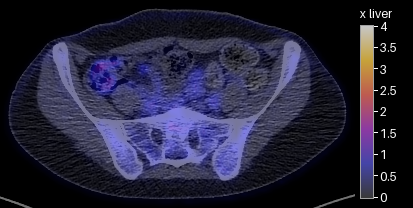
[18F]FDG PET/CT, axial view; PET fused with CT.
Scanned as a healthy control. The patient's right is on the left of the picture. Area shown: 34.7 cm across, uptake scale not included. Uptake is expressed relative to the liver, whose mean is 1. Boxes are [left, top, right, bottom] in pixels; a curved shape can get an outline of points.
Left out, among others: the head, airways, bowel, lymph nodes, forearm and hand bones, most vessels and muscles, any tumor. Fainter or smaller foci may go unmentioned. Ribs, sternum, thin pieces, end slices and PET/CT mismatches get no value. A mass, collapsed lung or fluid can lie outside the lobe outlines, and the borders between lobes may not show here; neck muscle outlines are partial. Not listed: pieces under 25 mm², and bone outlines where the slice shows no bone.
Pelvis.
The left iliac artery is at [212, 88, 219, 95]. The right iliac artery is at [138, 88, 147, 96]. Left iliac vein at [206, 97, 219, 108]. The right iliac vein is at [140, 99, 147, 105]. Left deep back muscles, [181, 165, 208, 178], mean uptake 0.2 times the liver's. Right deep back muscles, [146, 165, 174, 178], mean uptake 0.2 times the liver's. The right gluteus maximus is at [83, 151, 111, 172]. Left gluteus medius outline 302,63 307,66 308,73 308,95 304,105 261,152 249,158 246,146 254,126 283,95: mean uptake 0.2 times the liver's. Right gluteus medius outline 44,71 104,140 107,155 89,152 44,115 37,102 38,77: mean uptake 0.2 times the liver's. The right gluteus minimus is at [54, 66, 65, 92]. Left iliopsoas, outline 278,59 281,59 281,76 262,104 245,115 235,115 230,108 220,104 218,91 231,80 244,86 248,96 264,88, mean uptake 0.2 times the liver's. Right iliopsoas, [72, 73, 144, 116], mean uptake 0.3 times the liver's. The left ilium is at outline 286,40 299,45 296,67 284,87 251,125 236,175 221,179 212,169 212,157 231,135 234,119 251,116 271,98 282,76 283,43, mean uptake 0.6 times the liver's. Right ilium outline 58,42 67,45 71,81 85,107 101,119 120,120 120,132 142,166 139,175 133,179 126,178 115,167 97,126 64,85 52,52: mean uptake 0.6 times the liver's. The sacrum is at [120, 108, 233, 167], mean uptake 0.7 times the liver's.